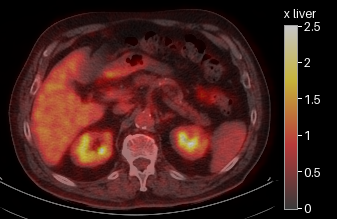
PET/CT with FDG, transverse slice; PET fused with CT.
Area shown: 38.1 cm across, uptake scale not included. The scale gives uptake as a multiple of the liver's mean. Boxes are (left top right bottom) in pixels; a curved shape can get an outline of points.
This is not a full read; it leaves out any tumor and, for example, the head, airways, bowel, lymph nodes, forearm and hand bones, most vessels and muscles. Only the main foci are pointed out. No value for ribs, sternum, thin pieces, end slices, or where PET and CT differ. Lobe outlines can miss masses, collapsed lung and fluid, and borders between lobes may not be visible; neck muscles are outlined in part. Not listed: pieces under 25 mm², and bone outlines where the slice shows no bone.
Abdominal level.
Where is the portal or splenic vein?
At (102 89 125 100) and (165 99 185 114).
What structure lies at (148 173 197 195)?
Left paraspinal muscles, about 0.3 x liver.
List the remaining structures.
Right paraspinal muscles: (92 176 137 197); about 0.4 x liver
Pancreas: outline 179,91 182,95 181,100 199,113 205,113 210,121 209,124 195,123 172,101 171,98 175,97 and (134 74 172 95); about 0.5 x liver
Left adrenal: (161 113 172 119)
Spleen: (210 121 246 171); about 0.6 x liver
Left kidney: (169 125 206 159); about 1.3 x liver
IVC: (113 103 129 113)
Right ribs: (30 77 38 93) and (24 122 30 139) and (107 172 117 178) and (53 174 74 185)
Right kidney: (70 132 112 167); about 1.4 x liver
Liver: (30 46 114 166); here 1.0 times the whole liver's mean
Stomach with its contents: (110 52 174 76); about 0.6 x liver
Left ribs: (243 75 250 87) and (251 110 255 123) and (221 157 238 172) and (170 171 185 179)
Aorta: (134 111 152 128); about 0.8 x liver
Vertebrae (parts of two levels): (123 134 156 175) and (133 169 151 190); about 0.6 x liver
On PET there is increased uptake at (181 135 195 147), in or next to the left kidney (peak above the display maximum of 2.5 x liver). On PET there is increased uptake at (100 148 103 152), in or next to the right kidney (up to 2.4 x liver).